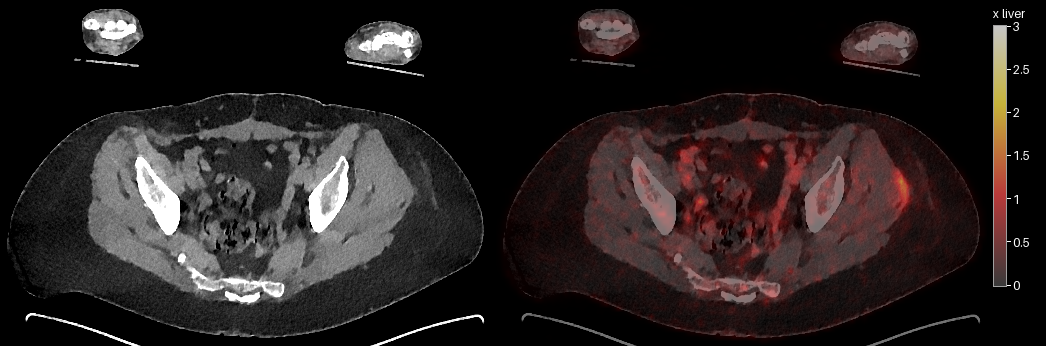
FDG PET/CT, axial slice; CT on the left, PET fused with CT on the right.
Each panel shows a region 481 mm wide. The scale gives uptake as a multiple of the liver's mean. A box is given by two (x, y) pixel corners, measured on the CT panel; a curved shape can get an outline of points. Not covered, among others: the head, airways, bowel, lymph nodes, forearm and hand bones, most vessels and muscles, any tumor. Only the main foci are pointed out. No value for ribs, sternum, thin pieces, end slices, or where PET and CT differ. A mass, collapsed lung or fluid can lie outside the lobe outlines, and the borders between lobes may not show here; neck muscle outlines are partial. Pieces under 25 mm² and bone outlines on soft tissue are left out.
The slice passes through the pelvis.
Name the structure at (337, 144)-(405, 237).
Left gluteus medius, mean uptake 0.3 times the liver's.
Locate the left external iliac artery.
At (301, 156)-(310, 163).
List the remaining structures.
Right iliopsoas: (135, 138)-(183, 190); mean uptake 0.2 times the liver's
Left iliopsoas: (300, 134)-(351, 187); mean uptake 0.2 times the liver's
Left gluteus minimus: (338, 150)-(368, 220); mean uptake 0.4 times the liver's
Right ilium: (135, 157)-(178, 234) and (178, 255)-(183, 262); mean uptake 0.3 times the liver's
Sacrum: (192, 273)-(283, 303); mean uptake 0.4 times the liver's
Left gluteus maximus: outline (388, 219) (393, 219) (390, 237) (379, 251) (311, 286) (299, 291) (292, 289) (294, 279) (324, 248) (347, 241); mean uptake 0.2 times the liver's
Right gluteus maximus: outline (95, 202) (132, 238) (183, 268) (190, 275) (196, 291) (184, 291) (104, 246) (92, 227) (91, 211); mean uptake 0.1 times the liver's
Right external iliac vein: (186, 171)-(199, 189)
Left external iliac vein: (292, 165)-(302, 184)
Right gluteus medius: outline (106, 148) (113, 153) (117, 187) (157, 240) (144, 237) (109, 214) (98, 201) (95, 171) (98, 156); mean uptake 0.2 times the liver's
Right gluteus minimus: outline (120, 148) (130, 158) (134, 183) (153, 220) (132, 203) (124, 189) (118, 167); mean uptake 0.2 times the liver's
Right external iliac artery: (183, 162)-(191, 174)
Left ilium: (308, 155)-(349, 232); mean uptake 0.3 times the liver's